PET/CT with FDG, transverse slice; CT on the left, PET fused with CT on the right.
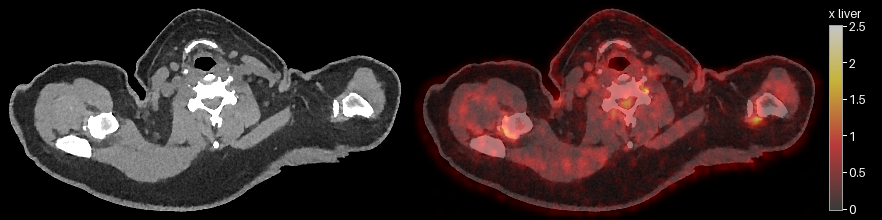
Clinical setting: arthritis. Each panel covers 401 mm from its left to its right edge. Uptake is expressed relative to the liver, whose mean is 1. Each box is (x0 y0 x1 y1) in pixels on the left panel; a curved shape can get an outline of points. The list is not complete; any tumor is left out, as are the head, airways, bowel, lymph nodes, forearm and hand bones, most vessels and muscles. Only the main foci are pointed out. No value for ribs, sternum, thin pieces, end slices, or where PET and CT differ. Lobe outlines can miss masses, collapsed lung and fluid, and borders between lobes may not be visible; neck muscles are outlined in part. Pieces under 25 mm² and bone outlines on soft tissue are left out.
Level of the middle cervical spine.
| Structure | Location | Uptake |
|---|---|---|
| left clavicle | (332 98 340 116) | - |
| right clavicle | (88 112 121 134) | mean uptake 0.5 times the liver's |
| left scapula | (341 94 374 121) | mean uptake 0.3 times the liver's |
| right scapula | (59 135 93 159) and (83 117 88 128) | mean uptake 0.5 times the liver's |
| cervical vertebra | (188 77 237 125) | mean uptake 0.7 times the liver's |